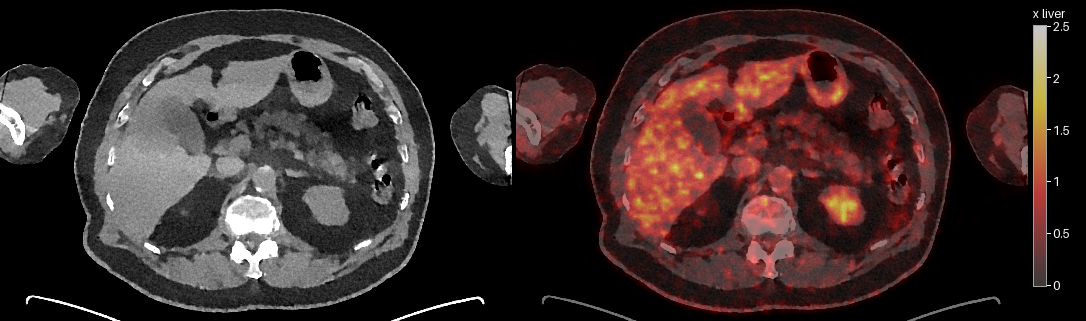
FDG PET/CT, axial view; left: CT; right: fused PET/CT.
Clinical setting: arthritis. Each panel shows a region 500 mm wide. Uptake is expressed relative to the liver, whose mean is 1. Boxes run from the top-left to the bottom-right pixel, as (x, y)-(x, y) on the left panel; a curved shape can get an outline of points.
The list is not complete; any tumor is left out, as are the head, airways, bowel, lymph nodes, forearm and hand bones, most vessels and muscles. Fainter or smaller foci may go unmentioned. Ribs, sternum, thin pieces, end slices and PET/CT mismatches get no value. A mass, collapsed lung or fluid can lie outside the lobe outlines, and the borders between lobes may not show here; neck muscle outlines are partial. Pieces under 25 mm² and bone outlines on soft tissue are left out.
The slice passes through the abdomen.
Outlined structures:
- Left adrenal gland: (287, 169)-(306, 176)
- Right adrenal gland: (210, 171)-(225, 178)
- Left kidney: (302, 185)-(349, 225); mean uptake 1.3 times the liver's
- Liver: outline (281, 54) (287, 54) (286, 62) (278, 69) (277, 78) (268, 92) (257, 101) (230, 107) (219, 102) (215, 93) (193, 96) (189, 100) (192, 105) (188, 107) (200, 128) (201, 147) (195, 153) (188, 149) (186, 155) (206, 157) (208, 167) (188, 191) (163, 209) (148, 234) (140, 237) (130, 234) (116, 210) (110, 182) (121, 142) (129, 133) (132, 120) (139, 114) (136, 106) (141, 97) (159, 80) (186, 73) (195, 66) (208, 66) (209, 81) (213, 88) (217, 88) (222, 69) (232, 60) (264, 59); here 1.0 times the whole liver's mean
- Pancreas: outline (265, 109) (286, 109) (288, 113) (301, 114) (305, 120) (314, 123) (324, 134) (324, 139) (331, 143) (332, 153) (343, 160) (347, 173) (354, 179) (342, 179) (308, 164) (307, 151) (312, 146) (301, 136) (278, 125) (264, 126) (267, 131) (272, 131) (271, 136) (258, 135) (253, 119); mean uptake 0.5 times the liver's
- Stomach: (284, 48)-(332, 104) and (210, 99)-(232, 115); mean uptake 0.5 times the liver's
- Aorta: (252, 168)-(275, 190); mean uptake 0.7 times the liver's
- Inferior vena cava: (216, 157)-(243, 174); mean uptake 0.8 times the liver's
- Portal and splenic vein: (230, 134)-(251, 150) and (287, 143)-(303, 159)
- Left deep back muscles: (261, 249)-(333, 286); mean uptake 0.2 times the liver's
- Right deep back muscles: (171, 254)-(245, 286); mean uptake 0.3 times the liver's
- Left humerus: (505, 146)-(511, 174)
- Right humerus: (0, 100)-(25, 145); mean uptake 0.2 times the liver's
- Vertebrae (parts of two levels): (226, 195)-(278, 256) and (229, 240)-(241, 260) and (238, 248)-(269, 277); mean uptake 0.7 times the liver's
- Right ribs: (117, 110)-(126, 125) and (107, 147)-(113, 163) and (107, 195)-(113, 209) and (144, 243)-(159, 253)
- Left ribs: (391, 112)-(400, 123) and (401, 146)-(407, 160) and (401, 193)-(408, 208) and (355, 241)-(370, 249)